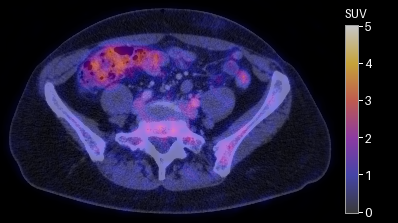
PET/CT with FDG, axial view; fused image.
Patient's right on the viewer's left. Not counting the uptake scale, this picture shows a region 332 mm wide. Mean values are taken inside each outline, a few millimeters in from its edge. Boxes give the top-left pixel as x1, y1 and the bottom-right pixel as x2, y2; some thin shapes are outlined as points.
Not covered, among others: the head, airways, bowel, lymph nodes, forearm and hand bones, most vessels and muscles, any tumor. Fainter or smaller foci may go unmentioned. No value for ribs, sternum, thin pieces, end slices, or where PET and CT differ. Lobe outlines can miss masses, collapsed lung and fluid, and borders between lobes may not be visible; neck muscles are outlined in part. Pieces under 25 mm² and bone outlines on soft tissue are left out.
Pelvis.
Left iliac artery at x1=191 y1=98 x2=199 y2=106. The right iliac artery is at x1=141 y1=90 x2=151 y2=100. Left iliac vein: x1=177 y1=99 x2=197 y2=118. Right common iliac vein at x1=132 y1=99 x2=144 y2=114. The left deep back muscles are at x1=168 y1=161 x2=214 y2=189, SUVmean 0.8. The right deep back muscles are at x1=105 y1=155 x2=156 y2=187, SUVmean 0.8. Left gluteus medius outline 285,102 288,102 287,118 276,134 244,160 235,161 235,153 246,136: SUVmean 0.6. Right gluteus medius: x1=60 y1=119 x2=80 y2=144. Left psoas, x1=201 y1=88 x2=233 y2=120, SUVmean 0.8. The left iliacus is at outline 265,91 267,94 259,109 233,132 223,134 223,131 261,98. Right psoas, x1=101 y1=85 x2=131 y2=120, SUVmean 0.7. The right iliacus is at x1=74 y1=110 x2=99 y2=130. Left ilium, outline 275,70 287,76 290,89 276,109 239,142 231,156 228,174 221,177 214,170 217,160 215,145 244,127 257,114 268,97, SUVmean 1.3. The right ilium is at outline 46,81 53,84 62,103 105,142 102,160 92,160 77,131 49,106 44,97, SUVmean 1.0. Sacrum, x1=115 y1=121 x2=204 y2=178, SUVmean 1.6.